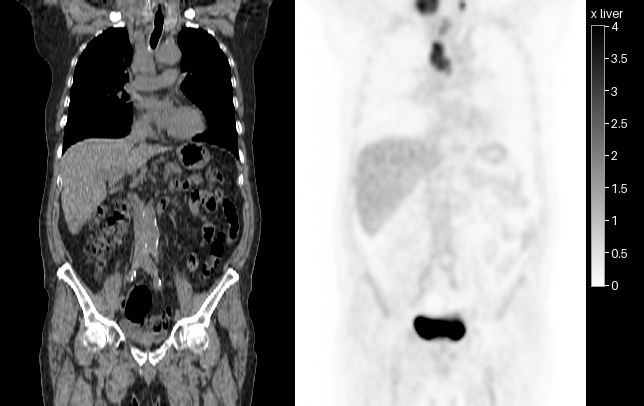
FDG PET/CT, coronal view; CT on the left, PET in inverted gray scale on the right.
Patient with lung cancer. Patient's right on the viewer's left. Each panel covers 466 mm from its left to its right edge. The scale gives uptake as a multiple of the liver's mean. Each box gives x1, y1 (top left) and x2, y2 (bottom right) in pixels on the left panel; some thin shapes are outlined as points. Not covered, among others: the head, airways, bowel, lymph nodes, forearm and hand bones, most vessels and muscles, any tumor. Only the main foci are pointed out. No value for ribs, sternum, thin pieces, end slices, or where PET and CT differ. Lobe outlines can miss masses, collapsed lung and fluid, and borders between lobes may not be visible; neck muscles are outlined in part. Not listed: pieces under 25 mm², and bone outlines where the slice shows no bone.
The plane lies in the middle of the trunk.
On this slice:
- Urinary bladder: x1=120 y1=319 x2=166 y2=343; peak above 4 times the liver's mean, the top of the scale
- Liver: x1=61 y1=141 x2=169 y2=233; mean uptake on this slice 1.0 times the whole liver's mean
- Left lower lobe: x1=193 y1=128 x2=236 y2=155; mean uptake 0.1 times the liver's
- Right lower lobe: x1=63 y1=112 x2=132 y2=152; mean uptake 0.2 times the liver's
- Right middle lobe: x1=69 y1=84 x2=132 y2=121; mean uptake 0.2 times the liver's
- Left upper lobe: x1=177 y1=28 x2=235 y2=136; mean uptake 0.1 times the liver's
- Right upper lobe: x1=73 y1=28 x2=132 y2=86; mean uptake 0.2 times the liver's
- Pancreas: x1=164 y1=162 x2=182 y2=177; mean uptake 0.5 times the liver's
- Stomach: x1=176 y1=144 x2=209 y2=168; mean uptake 0.6 times the liver's
- Left thyroid lobe: x1=164 y1=3 x2=176 y2=30; mean uptake 0.4 times the liver's
- Right thyroid lobe: x1=143 y1=6 x2=151 y2=21
- Myocardium: outline 179,106 195,106 196,109 200,109 205,122 202,133 198,133 197,136 189,136 188,140 177,140 176,136 169,136 166,133 167,128 168,131 173,131 174,134 188,134 189,131 194,131 197,127 197,119 193,112 185,111 184,108 179,108
- Left atrium: x1=139 y1=97 x2=176 y2=127; mean uptake 0.6 times the liver's
- Right atrium: x1=134 y1=116 x2=151 y2=133; mean uptake 0.7 times the liver's
- Left ventricle: x1=168 y1=109 x2=196 y2=133; mean uptake 0.6 times the liver's
- Aorta: x1=142 y1=200 x2=158 y2=249 and x1=157 y1=44 x2=180 y2=61; mean uptake 0.7 times the liver's
- Left iliac artery: x1=154 y1=278 x2=160 y2=289
- Left common iliac artery: x1=152 y1=250 x2=157 y2=261
- Left external iliac artery: x1=176 y1=309 x2=179 y2=314
- Right iliac artery: x1=126 y1=272 x2=135 y2=280
- Left iliac vein: x1=142 y1=256 x2=157 y2=277
- Left external iliac vein: x1=174 y1=315 x2=179 y2=321
- Right common iliac vein: x1=132 y1=256 x2=141 y2=271
- Right iliac vein: x1=115 y1=300 x2=119 y2=308
- Inferior vena cava: x1=132 y1=197 x2=145 y2=252 and x1=126 y1=128 x2=146 y2=149; mean uptake 0.7 times the liver's
- Portal and splenic vein: x1=163 y1=172 x2=168 y2=180 and x1=110 y1=175 x2=116 y2=180
- Pulmonary artery: x1=132 y1=69 x2=176 y2=90; mean uptake 0.7 times the liver's
- Left gluteus medius: x1=229 y1=287 x2=242 y2=330; mean uptake 0.3 times the liver's
- Right gluteus medius: x1=51 y1=290 x2=66 y2=333; mean uptake 0.4 times the liver's
- Left gluteus minimus: x1=216 y1=290 x2=228 y2=333; mean uptake 0.3 times the liver's
- Right gluteus minimus: x1=65 y1=284 x2=78 y2=333; mean uptake 0.4 times the liver's
- Left iliopsoas: x1=177 y1=278 x2=221 y2=318 and x1=202 y1=340 x2=219 y2=371; mean uptake 0.3 times the liver's
- Right iliopsoas: x1=82 y1=275 x2=120 y2=318 and x1=77 y1=350 x2=91 y2=368; mean uptake 0.4 times the liver's
- Left hip bone: outline 229,269 235,272 237,280 234,283 230,283 223,290 215,308 212,309 209,315 206,327 196,327 190,334 185,346 178,346 177,349 176,346 169,346 159,361 151,364 150,353 161,349 165,340 168,340 171,336 177,322 181,322 182,319 191,319 192,315 196,315 200,311; mean uptake 0.4 times the liver's
- Right ilium and acetabulum: outline 66,262 69,268 72,269 72,274 80,286 85,290 86,296 94,306 97,314 117,325 123,334 124,339 118,346 111,346 110,343 106,343 101,333 98,333 97,330 89,330 86,327 84,312 75,290 70,283 67,283 62,277 58,277 57,274; mean uptake 0.5 times the liver's
- Right pubic bone: x1=131 y1=350 x2=146 y2=364
- Left clavicle: x1=185 y1=9 x2=193 y2=18
- Right clavicle: x1=111 y1=12 x2=120 y2=21
- Left femur: x1=187 y1=328 x2=208 y2=352; mean uptake 0.1 times the liver's
- Right femur: x1=84 y1=328 x2=105 y2=349; mean uptake 0.3 times the liver's
- Right ribs: x1=114 y1=19 x2=123 y2=27 and x1=95 y1=31 x2=101 y2=36 and x1=80 y1=44 x2=85 y2=52 and x1=72 y1=59 x2=76 y2=65 and x1=68 y1=78 x2=72 y2=86 and x1=65 y1=97 x2=69 y2=105 and x1=61 y1=116 x2=66 y2=127 and x1=58 y1=147 x2=61 y2=158 and x1=57 y1=175 x2=61 y2=186
- Left ribs: x1=187 y1=19 x2=197 y2=27 and x1=208 y1=28 x2=213 y2=36 and x1=220 y1=44 x2=225 y2=52 and x1=229 y1=59 x2=233 y2=65 and x1=232 y1=78 x2=235 y2=86 and x1=233 y1=97 x2=236 y2=108 and x1=236 y1=122 x2=241 y2=133 and x1=239 y1=150 x2=243 y2=161 and x1=239 y1=175 x2=242 y2=183
Focal uptake in the lower neck, right of the midline, next to the right thyroid lobe, at x1=119 y1=0 x2=144 y2=15: peak uptake 3.7 times the liver's mean. Focal uptake in the chest, right of the midline, at x1=134 y1=41 x2=155 y2=74: peak uptake 3.6 times the liver's mean. Focal uptake in the lower neck, left of the midline, next to the left thyroid lobe, at x1=164 y1=0 x2=170 y2=8: peak uptake 2.4 times the liver's mean. A focus of increased uptake lies in the lower neck or upper chest, near the midline, next to the right thyroid lobe, at x1=144 y1=22 x2=153 y2=33; peak uptake 1.8 times the liver's mean.